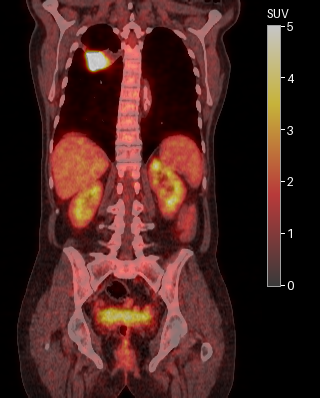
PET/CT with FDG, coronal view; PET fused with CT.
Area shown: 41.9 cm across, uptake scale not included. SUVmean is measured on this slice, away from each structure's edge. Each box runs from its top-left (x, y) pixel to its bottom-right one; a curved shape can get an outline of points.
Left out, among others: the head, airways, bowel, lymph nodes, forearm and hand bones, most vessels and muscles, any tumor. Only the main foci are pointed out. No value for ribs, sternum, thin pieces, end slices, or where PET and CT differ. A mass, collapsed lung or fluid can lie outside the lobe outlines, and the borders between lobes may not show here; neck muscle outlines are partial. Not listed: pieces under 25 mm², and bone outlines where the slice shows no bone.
The plane lies in the back part of the trunk.
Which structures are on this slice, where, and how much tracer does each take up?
The left kidney is at (147, 160) to (185, 219), SUVmean 2.9. Right kidney, (68, 180) to (102, 228), SUVmean 2.9. The liver is at (51, 135) to (107, 198), SUVmean 2.2. The left lower lobe is at (142, 41) to (200, 160), SUVmean 0.4. Right lower lobe (53, 51) to (121, 159): SUVmean 0.5. Left upper lobe (145, 28) to (185, 50): SUVmean 0.3. Right upper lobe (81, 24) to (120, 52): SUVmean 0.4. Spleen, (159, 135) to (204, 187), SUVmean 2.0. Aorta at (142, 79) to (151, 114). The left deep back muscles are at (135, 4) to (151, 25), SUVmean 0.9. The right deep back muscles are at (112, 4) to (128, 25), SUVmean 1.0. The left gluteus maximus is at (185, 360) to (216, 397) and (211, 312) to (219, 343), SUVmean 0.6. The right gluteus maximus is at (30, 295) to (65, 395), SUVmean 0.6. Left gluteus medius, (180, 259) to (212, 339), SUVmean 0.7. Right gluteus medius, (43, 253) to (70, 329), SUVmean 0.7. The left gluteus minimus is at (183, 310) to (196, 329). Left psoas: (142, 171) to (153, 215). Left iliacus: (169, 257) to (172, 260). Right psoas at (108, 173) to (113, 187). Left ilium, acetabulum and ischium, outline (183, 248) (193, 252) (179, 270) (177, 283) (179, 313) (185, 321) (186, 329) (179, 338) (178, 343) (158, 360) (153, 371) (149, 371) (150, 359) (158, 354) (161, 334) (168, 314) (168, 306) (158, 291) (161, 288) (166, 268) (178, 258), SUVmean 0.9. The right ilium, acetabulum and ischium are at outline (66, 246) (71, 246) (80, 255) (83, 266) (88, 272) (88, 282) (92, 292) (83, 300) (80, 311) (89, 332) (90, 346) (102, 362) (100, 369) (92, 358) (79, 350) (79, 347) (68, 335) (68, 321) (74, 313) (74, 283) (70, 261) (62, 251), SUVmean 1.0. Sacrum, (87, 253) to (163, 292), SUVmean 1.3. Left femur (200, 342) to (211, 361): SUVmean 0.5. Right femur: (45, 344) to (48, 348). Left scapula outline (212, 9) (216, 9) (220, 13) (220, 18) (217, 22) (213, 23) (210, 26) (209, 31) (206, 32) (203, 38) (206, 62) (206, 82) (211, 99) (210, 104) (208, 104) (207, 88) (205, 83) (204, 51) (200, 39) (196, 37) (190, 30) (199, 30) (207, 22) (208, 15): SUVmean 0.7. Right scapula, outline (46, 0) (56, 0) (57, 12) (65, 21) (72, 21) (59, 41) (57, 67) (54, 73) (54, 93) (51, 100) (49, 92) (56, 65) (60, 30) (51, 11) (43, 7), SUVmean 0.7. Vertebrae (parts of 17 levels) (128, 4) to (132, 8) and (130, 13) to (132, 20) and (122, 21) to (139, 29) and (121, 30) to (128, 38) and (135, 30) to (142, 37) and (124, 45) to (140, 59) and (123, 60) to (140, 74) and (121, 73) to (139, 85) and (119, 86) to (139, 100) and (118, 101) to (137, 114) and (116, 115) to (137, 129) and (115, 130) to (139, 144) and (116, 146) to (140, 160) and (116, 163) to (139, 177) and (117, 182) to (121, 192) and (135, 182) to (139, 192) and (107, 199) to (122, 215) and (133, 201) to (142, 215) and (99, 216) to (123, 234) and (131, 218) to (153, 234) and (99, 233) to (120, 249) and (133, 237) to (153, 249): SUVmean 1.7. Right ribs: (76, 26) to (85, 35) and (113, 28) to (119, 33) and (121, 41) to (123, 48) and (70, 43) to (76, 52) and (65, 58) to (71, 68) and (62, 77) to (66, 87) and (60, 96) to (63, 106) and (54, 116) to (57, 129) and (49, 141) to (52, 151) and (49, 176) to (51, 187). Left ribs at (146, 28) to (150, 33) and (175, 32) to (184, 38) and (140, 41) to (142, 48) and (188, 51) to (193, 57) and (194, 68) to (198, 76) and (196, 84) to (199, 95) and (197, 101) to (199, 112) and (197, 118) to (201, 129) and (201, 143) to (204, 151) and (203, 178) to (205, 189).
On PET there is increased uptake at (153, 163) to (157, 168) and (167, 199) to (174, 204), in or next to the left kidney (highest among them: peak SUV 4.5 in this picture).
There is a focus of increased uptake in the right lung field, in or next to the right lower lobe (peak above SUV 5, the top of the scale), at (85, 51) to (108, 70).
There is also increased uptake at (106, 310) to (121, 318) and (124, 314) to (131, 320) (brightest of these: peak SUV 4.4 in this picture).